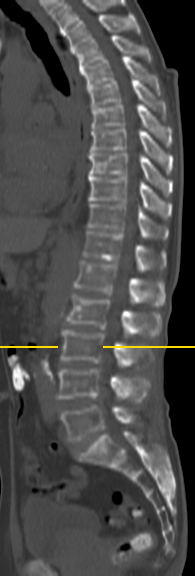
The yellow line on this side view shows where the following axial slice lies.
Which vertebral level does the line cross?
Level: L3.
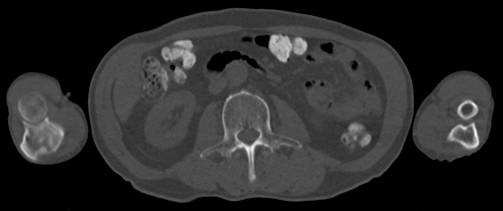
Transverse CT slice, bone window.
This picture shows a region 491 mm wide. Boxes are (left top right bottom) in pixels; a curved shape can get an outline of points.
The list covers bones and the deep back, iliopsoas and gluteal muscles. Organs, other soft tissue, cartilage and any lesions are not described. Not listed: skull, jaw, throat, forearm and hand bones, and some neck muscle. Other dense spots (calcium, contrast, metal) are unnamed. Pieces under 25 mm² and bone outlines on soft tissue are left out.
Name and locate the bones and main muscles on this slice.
On this slice:
- L3 vertebra: outline 238,92 264,99 271,132 300,144 300,147 280,144 273,151 258,144 253,153 253,181 248,177 248,156 242,147 230,155 214,151 200,157 206,148 223,140 223,104 228,96
- Left deep back muscles: (259 148 321 190)
- Right deep back muscles: (182 157 247 192)
- Left psoas: (274 99 307 138)
- Right psoas: (196 105 216 144)